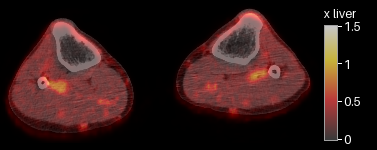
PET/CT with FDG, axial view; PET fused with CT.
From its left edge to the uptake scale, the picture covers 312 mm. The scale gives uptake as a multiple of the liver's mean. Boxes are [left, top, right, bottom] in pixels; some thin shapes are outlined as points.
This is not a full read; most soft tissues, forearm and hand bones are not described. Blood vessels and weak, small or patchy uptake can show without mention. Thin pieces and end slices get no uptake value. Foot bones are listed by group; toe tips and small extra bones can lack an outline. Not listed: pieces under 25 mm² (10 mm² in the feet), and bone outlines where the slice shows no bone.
The slice passes through the lower legs.
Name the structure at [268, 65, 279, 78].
Left fibula.
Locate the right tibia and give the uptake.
At [52, 22, 100, 72]; mean uptake 0.1 times the liver's.
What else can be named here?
Left tibia: [212, 13, 262, 64]; mean uptake 0.1 times the liver's
Right fibula: [37, 77, 47, 88]